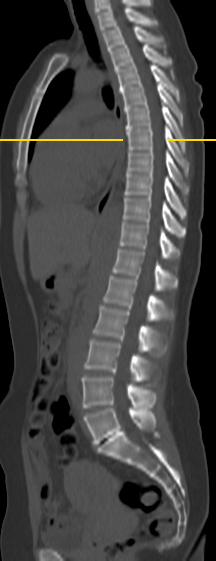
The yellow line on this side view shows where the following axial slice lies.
The slice is at T7.
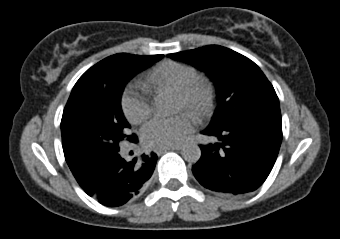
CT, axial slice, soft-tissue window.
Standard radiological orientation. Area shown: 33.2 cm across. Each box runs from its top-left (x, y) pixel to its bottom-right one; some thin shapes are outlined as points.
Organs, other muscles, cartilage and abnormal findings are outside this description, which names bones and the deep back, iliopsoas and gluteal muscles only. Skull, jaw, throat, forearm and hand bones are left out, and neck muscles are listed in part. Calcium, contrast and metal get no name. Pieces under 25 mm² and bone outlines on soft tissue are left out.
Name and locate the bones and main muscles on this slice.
[{"structure": "part of T6", "location": "(172, 202) to (177, 210)"}, {"structure": "T7 vertebra", "location": "outline (168, 153) (177, 154) (183, 160) (184, 182) (187, 187) (203, 194) (201, 201) (187, 193) (177, 199) (162, 195) (149, 206) (145, 204) (147, 196) (161, 188) (177, 191) (184, 186) (175, 176) (164, 184) (159, 179) (159, 160)"}, {"structure": "left 4th rib", "location": "(233, 48) to (261, 66)"}, {"structure": "left 5th rib", "location": "(273, 82) to (283, 99)"}, {"structure": "left 6th rib", "location": "(282, 116) to (288, 138)"}, {"structure": "left 7th rib", "location": "(247, 157) to (280, 203)"}, {"structure": "right 4th rib", "location": "(67, 65) to (89, 90)"}, {"structure": "right 5th rib", "location": "(55, 107) to (61, 127)"}, {"structure": "right 6th rib", "location": "(55, 140) to (63, 166)"}, {"structure": "right 7th rib", "location": "(76, 188) to (118, 213)"}, {"structure": "sternum", "location": "(150, 42) to (179, 53)"}, {"structure": "left scapula", "location": "(291, 139) to (311, 162)"}, {"structure": "right scapula", "location": "(32, 143) to (55, 174)"}, {"structure": "left deep back muscles", "location": "(179, 197) to (214, 216)"}, {"structure": "right deep back muscles", "location": "(136, 199) to (171, 218)"}]